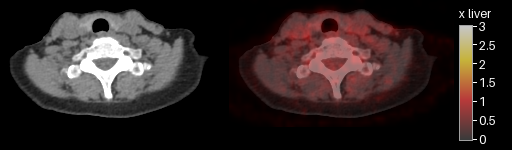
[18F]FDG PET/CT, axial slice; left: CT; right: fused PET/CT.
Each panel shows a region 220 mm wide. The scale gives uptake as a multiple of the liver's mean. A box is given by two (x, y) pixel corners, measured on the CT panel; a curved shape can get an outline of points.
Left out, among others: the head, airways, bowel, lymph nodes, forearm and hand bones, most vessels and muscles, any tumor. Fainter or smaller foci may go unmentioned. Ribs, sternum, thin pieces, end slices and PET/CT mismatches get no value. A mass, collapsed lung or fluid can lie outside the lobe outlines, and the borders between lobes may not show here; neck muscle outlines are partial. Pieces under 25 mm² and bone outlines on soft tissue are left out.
The slice passes through the lower neck.
Left thyroid lobe at (106, 18)-(118, 30). The right thyroid lobe is at (83, 18)-(95, 31). Left deep back muscles (part) (115, 74)-(140, 95): mean uptake 0.5 times the liver's. The right deep back muscles (part) are at (73, 76)-(100, 97), mean uptake 0.3 times the liver's. Vertebrae (parts of two levels) outline (102, 38) (140, 50) (140, 57) (132, 58) (128, 69) (115, 74) (109, 84) (109, 98) (95, 74) (81, 69) (87, 53) (73, 60) (75, 54) and (130, 62)-(141, 75) and (69, 65)-(80, 77): mean uptake 0.5 times the liver's.